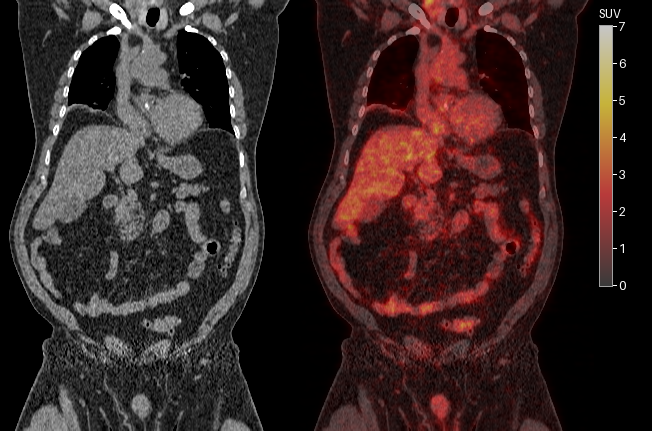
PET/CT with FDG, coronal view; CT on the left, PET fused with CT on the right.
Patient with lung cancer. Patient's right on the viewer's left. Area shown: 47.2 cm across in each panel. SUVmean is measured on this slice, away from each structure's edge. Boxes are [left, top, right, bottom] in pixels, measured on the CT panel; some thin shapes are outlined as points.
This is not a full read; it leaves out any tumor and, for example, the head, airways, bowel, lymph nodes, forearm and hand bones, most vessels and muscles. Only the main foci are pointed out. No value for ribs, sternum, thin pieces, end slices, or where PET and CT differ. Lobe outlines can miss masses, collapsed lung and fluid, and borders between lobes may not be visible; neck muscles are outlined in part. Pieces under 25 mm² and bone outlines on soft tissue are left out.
The plane lies in the middle of the trunk.
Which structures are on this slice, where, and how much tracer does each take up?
Structures:
Gallbladder: [57, 199, 85, 222]; mean SUV 1.9
Liver: [33, 126, 143, 229]
Lower lobe of the left lung: [227, 127, 233, 132]
Middle lobe of the right lung: [79, 88, 112, 108] and [92, 105, 95, 108]
Upper lobe of the left lung: [178, 32, 230, 128]; mean SUV 0.5
Upper lobe of the right lung: [68, 36, 118, 104]; mean SUV 0.5
Pancreas: [115, 195, 138, 239] and [175, 184, 204, 198]; mean SUV 1.9
Stomach with its contents: [158, 154, 201, 179]
Left lobe of the thyroid: [156, 7, 166, 29]; mean SUV 1.4
Right lobe of the thyroid: [138, 0, 146, 25]; mean SUV 1.5
Heart muscle: outline 175,90 185,92 196,99 201,107 202,121 201,125 186,138 168,140 157,132 154,125 155,122 164,131 179,133 191,126 194,121 194,109 187,100 184,98 164,98 166,94; mean SUV 1.5
Left atrium: [150, 99, 163, 121]
Right atrium: [115, 96, 147, 130]; mean SUV 2.3
Left ventricle: [156, 99, 193, 132]; mean SUV 2.1
Aorta: [131, 47, 163, 78]; mean SUV 2.3
IVC: [129, 127, 144, 143]; mean SUV 2.3
Portal or splenic vein: [128, 189, 137, 200] and [106, 167, 114, 171] and [170, 187, 176, 192]
Pulmonary artery: [139, 69, 165, 85]; mean SUV 2.1
Left clavicle: [180, 2, 193, 14]; mean SUV 0.6
Right clavicle: [109, 4, 130, 27]; mean SUV 0.7
Right ribs: [107, 28, 120, 35] and [88, 36, 96, 44] and [74, 51, 80, 59] and [68, 67, 72, 76] and [64, 86, 67, 96] and [59, 105, 64, 115] and [54, 126, 57, 134] and [45, 150, 48, 164]
Left ribs: [185, 26, 196, 33] and [208, 37, 215, 44] and [220, 52, 226, 61] and [225, 69, 230, 78] and [229, 86, 233, 96] and [230, 105, 234, 117] and [233, 126, 238, 138] and [239, 154, 242, 166] and [239, 187, 245, 194]